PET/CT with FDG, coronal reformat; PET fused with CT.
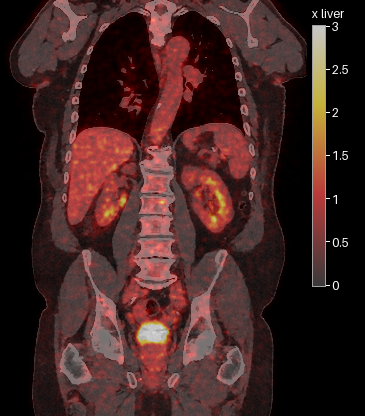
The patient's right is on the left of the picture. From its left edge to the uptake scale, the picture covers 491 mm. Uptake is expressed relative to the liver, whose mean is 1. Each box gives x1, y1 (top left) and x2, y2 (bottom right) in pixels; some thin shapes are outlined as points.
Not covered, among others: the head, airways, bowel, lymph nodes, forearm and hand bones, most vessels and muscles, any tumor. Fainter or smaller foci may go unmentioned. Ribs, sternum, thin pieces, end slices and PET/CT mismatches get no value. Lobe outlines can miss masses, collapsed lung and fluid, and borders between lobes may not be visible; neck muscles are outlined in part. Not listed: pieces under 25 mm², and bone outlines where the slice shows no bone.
The plane lies in the middle of the trunk.
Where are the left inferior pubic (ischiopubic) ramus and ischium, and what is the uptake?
At x1=167 y1=372 x2=177 y2=386; mean uptake 0.4 times the liver's.
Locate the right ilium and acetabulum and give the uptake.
Outline 82,250 89,252 89,269 95,284 114,304 114,319 116,320 121,341 122,363 118,363 116,360 109,359 104,355 105,341 100,338 94,338 93,334 90,333 96,315 96,296 87,272 84,270; mean uptake 0.4 times the liver's.
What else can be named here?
Left ribs: x1=176 y1=7 x2=186 y2=13 and x1=208 y1=16 x2=219 y2=24 and x1=226 y1=39 x2=231 y2=46 and x1=232 y1=57 x2=238 y2=64 and x1=235 y1=72 x2=241 y2=80 and x1=237 y1=89 x2=244 y2=95 and x1=240 y1=105 x2=247 y2=115 and x1=244 y1=124 x2=249 y2=135 and x1=249 y1=145 x2=254 y2=156 and x1=250 y1=169 x2=255 y2=179 and x1=249 y1=192 x2=252 y2=199
Right femur: x1=60 y1=344 x2=90 y2=384 and x1=91 y1=335 x2=108 y2=353; mean uptake 0.1 times the liver's
Left kidney: x1=181 y1=166 x2=233 y2=231; mean uptake 1.1 times the liver's
Left gluteus minimus: x1=209 y1=300 x2=224 y2=341
Left lower lobe: x1=172 y1=91 x2=243 y2=139; mean uptake 0.2 times the liver's
Left iliopsoas: outline 173,184 177,185 182,196 191,221 192,235 194,236 194,250 192,251 189,269 194,269 202,260 210,262 212,266 210,276 196,295 190,295 189,293 186,275 179,258 178,247 176,246 176,231 173,224 175,213 173,205 176,192 173,189; mean uptake 0.2 times the liver's
Left scapula: outline 251,0 258,0 249,12 249,31 257,39 257,44 250,46 247,41 248,29 244,17 237,11 231,11 222,6 242,12 247,8; mean uptake 0.3 times the liver's
Right ribs: x1=140 y1=9 x2=148 y2=13 and x1=99 y1=24 x2=108 y2=31 and x1=87 y1=46 x2=92 y2=54 and x1=81 y1=65 x2=86 y2=73 and x1=75 y1=81 x2=81 y2=88 and x1=72 y1=96 x2=78 y2=103 and x1=71 y1=112 x2=77 y2=123 and x1=70 y1=131 x2=74 y2=143 and x1=66 y1=151 x2=69 y2=163 and x1=64 y1=172 x2=67 y2=183 and x1=62 y1=194 x2=65 y2=201
Right iliopsoas: x1=91 y1=185 x2=138 y2=298; mean uptake 0.2 times the liver's
Left femur: x1=217 y1=347 x2=244 y2=385 and x1=199 y1=339 x2=214 y2=354; mean uptake 0.2 times the liver's
Right inferior pubic (ischiopubic) ramus and ischium: x1=127 y1=372 x2=136 y2=388
Right gluteus minimus: outline 90,292 94,300 94,319 86,338 73,344 84,333; mean uptake 0.3 times the liver's
Urinary bladder: x1=142 y1=331 x2=160 y2=338
Portal and splenic vein: x1=210 y1=149 x2=216 y2=154
Left gluteus medius: x1=217 y1=257 x2=248 y2=344; mean uptake 0.2 times the liver's
Spleen: x1=182 y1=122 x2=249 y2=176; mean uptake 0.7 times the liver's
Sacrum: x1=138 y1=281 x2=169 y2=289
Left upper lobe: x1=173 y1=10 x2=239 y2=109; mean uptake 0.2 times the liver's
Pulmonary artery: x1=183 y1=66 x2=201 y2=84; mean uptake 0.8 times the liver's
Left ilium and acetabulum: outline 220,250 226,251 224,265 208,297 210,324 215,336 211,343 202,346 203,355 201,359 190,360 184,365 183,349 190,325 190,306 192,305 192,300 201,295 211,283 216,270 215,256; mean uptake 0.4 times the liver's
Left iliac vein: x1=171 y1=282 x2=184 y2=306
Pancreas: x1=209 y1=155 x2=218 y2=166
Aorta: x1=149 y1=36 x2=189 y2=143; mean uptake 0.8 times the liver's
Right scapula: outline 54,0 67,0 70,9 77,14 85,15 77,22 74,38 72,39 63,39 63,31 66,31 70,26 70,20 67,14 53,3; mean uptake 0.4 times the liver's
Left gluteus maximus: x1=221 y1=402 x2=234 y2=415; mean uptake 0.2 times the liver's
Liver: x1=67 y1=126 x2=132 y2=223; here 1.0 times the whole liver's mean
Right gluteus medius: x1=58 y1=255 x2=86 y2=346; mean uptake 0.2 times the liver's
Right adrenal gland: x1=132 y1=151 x2=135 y2=158
Vertebrae (parts of 11 levels): x1=146 y1=0 x2=175 y2=5 and x1=145 y1=6 x2=175 y2=28 and x1=150 y1=27 x2=167 y2=43 and x1=152 y1=42 x2=161 y2=45 and x1=148 y1=146 x2=156 y2=149 and x1=164 y1=146 x2=169 y2=149 and x1=140 y1=150 x2=171 y2=170 and x1=140 y1=165 x2=172 y2=194 and x1=139 y1=195 x2=174 y2=214 and x1=139 y1=216 x2=172 y2=235 and x1=134 y1=239 x2=173 y2=258 and x1=134 y1=259 x2=175 y2=280; mean uptake 0.7 times the liver's
Right kidney: x1=95 y1=172 x2=118 y2=225 and x1=121 y1=162 x2=134 y2=173; mean uptake 1.1 times the liver's
Right upper lobe: x1=80 y1=11 x2=153 y2=95; mean uptake 0.2 times the liver's
Right iliac vein: x1=123 y1=281 x2=137 y2=299
Right lower lobe: x1=77 y1=66 x2=158 y2=141; mean uptake 0.2 times the liver's
Right middle lobe: x1=79 y1=92 x2=108 y2=106
On PET there is increased uptake at x1=137 y1=322 x2=167 y2=343, in or next to the urinary bladder (peak above 3 times the liver's mean, the top of the scale). Increased uptake in or close to the left kidney lies at x1=212 y1=216 x2=215 y2=221, x1=216 y1=191 x2=221 y2=199 and x1=221 y1=201 x2=223 y2=205; brightest of these: peak uptake 2.6 times the liver's mean. Increased uptake in or close to the right kidney lies at x1=105 y1=211 x2=108 y2=215 and x1=121 y1=199 x2=124 y2=205; brightest of these: peak uptake 2.5 times the liver's mean. The bladder's uptake reaches beyond its CT outline.